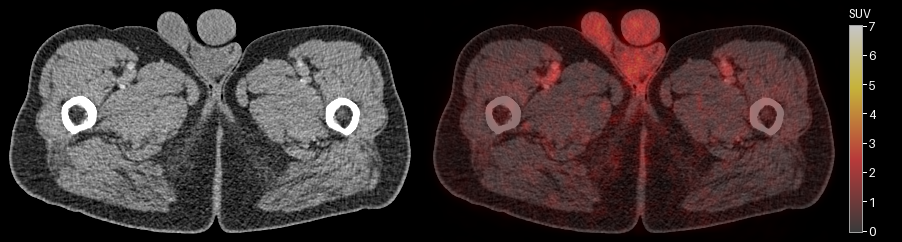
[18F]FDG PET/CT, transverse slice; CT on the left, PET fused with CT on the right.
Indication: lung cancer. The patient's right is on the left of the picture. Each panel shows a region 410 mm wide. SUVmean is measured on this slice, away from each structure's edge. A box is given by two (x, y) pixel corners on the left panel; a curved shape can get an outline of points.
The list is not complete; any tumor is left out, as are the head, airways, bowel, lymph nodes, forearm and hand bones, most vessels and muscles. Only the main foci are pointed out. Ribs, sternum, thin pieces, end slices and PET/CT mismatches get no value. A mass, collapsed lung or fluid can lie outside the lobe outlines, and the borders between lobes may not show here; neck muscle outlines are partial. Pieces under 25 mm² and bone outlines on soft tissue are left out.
Level of the upper thighs, below the pelvic bones.
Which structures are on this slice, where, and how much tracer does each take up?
Structures:
- Left gluteus maximus: (270, 144)-(373, 206); mean SUV 0.5
- Right gluteus maximus: (54, 144)-(169, 209); mean SUV 0.5
- Left femur: (325, 97)-(359, 134); mean SUV 0.8
- Right femur: (61, 96)-(96, 133); mean SUV 0.8